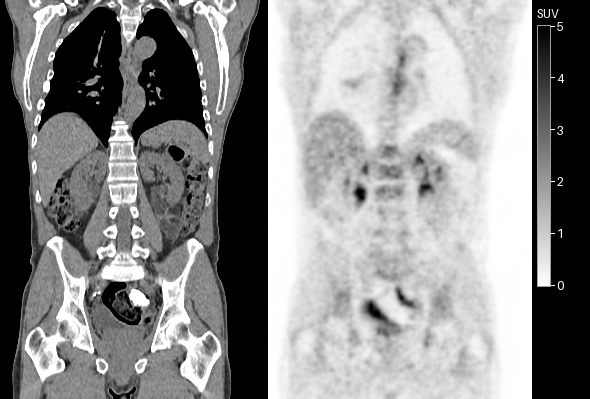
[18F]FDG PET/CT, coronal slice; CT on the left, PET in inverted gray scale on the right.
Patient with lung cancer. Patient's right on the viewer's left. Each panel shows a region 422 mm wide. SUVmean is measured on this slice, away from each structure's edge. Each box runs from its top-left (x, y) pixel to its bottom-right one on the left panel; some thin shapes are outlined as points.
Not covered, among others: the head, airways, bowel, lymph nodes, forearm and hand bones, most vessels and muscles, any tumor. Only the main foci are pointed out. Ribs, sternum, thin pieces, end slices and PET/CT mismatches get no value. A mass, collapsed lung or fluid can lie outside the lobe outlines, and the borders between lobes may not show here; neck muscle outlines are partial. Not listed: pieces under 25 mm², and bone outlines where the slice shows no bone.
The plane lies in the back part of the trunk.
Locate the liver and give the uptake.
At (37, 114) to (97, 205); SUVmean 1.7.
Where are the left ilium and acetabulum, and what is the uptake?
Outline (190, 238) (194, 238) (201, 244) (201, 248) (198, 249) (184, 281) (183, 308) (186, 316) (189, 317) (189, 321) (183, 325) (173, 325) (168, 330) (166, 333) (170, 341) (168, 347) (161, 347) (151, 351) (152, 339) (155, 336) (155, 330) (163, 308) (162, 283) (163, 281) (176, 279) (187, 265) (187, 242); SUVmean 1.6.
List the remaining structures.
Right ribs: (108, 0) to (114, 6) and (68, 22) to (78, 31) and (56, 39) to (61, 46) and (49, 52) to (54, 61) and (48, 69) to (52, 80) and (43, 82) to (48, 91) and (37, 99) to (43, 110) and (35, 114) to (39, 125) and (32, 135) to (36, 147) and (32, 161) to (36, 171) and (36, 191) to (39, 201)
Right iliopsoas: (63, 244) to (86, 274); SUVmean 0.9
Left gluteus minimus: (184, 279) to (201, 329); SUVmean 0.7
Right kidney: (69, 152) to (105, 209); SUVmean 1.7
Sacrum: (101, 264) to (142, 280); SUVmean 1.8
Spleen: (140, 122) to (207, 162); SUVmean 1.3
Right lower lobe: (38, 62) to (122, 145); SUVmean 0.5
Right femur: (25, 320) to (77, 381); SUVmean 0.8
Left iliopsoas: (162, 249) to (186, 278); SUVmean 0.8
Right clavicle: (64, 0) to (76, 6)
Right inferior pubic (ischiopubic) ramus and ischium: (96, 358) to (107, 374); SUVmean 1.1
Right gluteus minimus: outline (56, 275) (62, 281) (62, 302) (50, 323) (44, 327) (39, 327) (40, 322) (51, 310); SUVmean 1.1
Right scapula: outline (60, 2) (65, 4) (64, 14) (60, 16) (56, 12) (54, 13) (51, 20) (44, 26) (37, 43) (29, 71) (28, 98) (31, 108) (28, 110) (24, 102) (23, 81) (27, 54) (35, 36) (34, 13) (36, 9) (44, 7) (46, 4) (56, 6); SUVmean 0.9
Left upper lobe: (137, 9) to (198, 85); SUVmean 0.3
Vertebrae (parts of 12 levels): (140, 0) to (145, 1) and (118, 0) to (140, 20) and (122, 21) to (137, 35) and (124, 34) to (132, 40) and (116, 122) to (122, 123) and (109, 126) to (131, 139) and (109, 142) to (135, 160) and (107, 163) to (137, 181) and (109, 184) to (136, 201) and (109, 206) to (117, 216) and (130, 206) to (137, 216) and (104, 225) to (116, 237) and (131, 225) to (143, 237) and (98, 242) to (134, 263) and (131, 242) to (148, 258); SUVmean 2.0
Left inferior pubic (ischiopubic) ramus and ischium: (135, 358) to (146, 372); SUVmean 1.2
Right ilium and acetabulum: outline (53, 236) (61, 238) (62, 263) (65, 269) (74, 277) (83, 277) (84, 289) (81, 304) (83, 305) (83, 312) (88, 326) (90, 344) (93, 347) (92, 353) (87, 349) (75, 346) (74, 339) (77, 330) (71, 323) (60, 321) (57, 316) (63, 304) (65, 285) (63, 284) (62, 273) (56, 257) (51, 247) (47, 244); SUVmean 1.5
Right upper lobe: (53, 7) to (120, 78); SUVmean 0.4
Right psoas: (84, 185) to (107, 246); SUVmean 0.8
Aorta: (124, 86) to (145, 121) and (135, 37) to (156, 59); SUVmean 1.1
Left lower lobe: (132, 64) to (206, 143); SUVmean 0.4
Left kidney: (140, 152) to (183, 203); SUVmean 2.0
Right humerus: (29, 0) to (40, 8)
Left clavicle: (179, 0) to (192, 5)
Right middle lobe: (49, 77) to (86, 91)
Left ribs: (160, 0) to (167, 5) and (148, 4) to (151, 8) and (178, 28) to (186, 36) and (192, 49) to (197, 59) and (197, 64) to (201, 74) and (199, 81) to (204, 89) and (202, 96) to (206, 104) and (203, 111) to (208, 119) and (205, 124) to (210, 134) and (209, 142) to (212, 153) and (209, 169) to (211, 177) and (205, 193) to (209, 203)
Left gluteus medius: (190, 251) to (218, 327); SUVmean 0.9
Left scapula: outline (196, 0) (201, 0) (204, 6) (211, 4) (216, 7) (219, 13) (225, 15) (226, 21) (222, 33) (228, 60) (227, 85) (225, 100) (220, 113) (216, 113) (220, 77) (215, 36) (205, 15) (202, 12) (194, 12) (194, 2); SUVmean 0.9
Left femur: (165, 322) to (220, 391); SUVmean 0.9
Urinary bladder: (93, 311) to (114, 329); peak SUV 4.8 in this picture
Left psoas: (138, 184) to (160, 246); SUVmean 0.7
Left humerus: (214, 0) to (235, 14); SUVmean 0.4
Right gluteus medius: (25, 249) to (53, 329); SUVmean 0.8
On PET there is increased uptake at (99, 302) to (115, 317), in or next to the urinary bladder (peak above SUV 5, the top of the scale). Increased uptake in or close to the left kidney lies at (153, 185) to (161, 190); peak SUV 4.8 in this picture. On PET there is increased uptake at (87, 187) to (95, 199), in or next to the right kidney (peak above SUV 5, the top of the scale).
A focus of increased uptake lies in the chest, near the midline, next to the right lower lobe and the aorta, at (125, 73) to (134, 93); peak SUV 3.5 in this picture. A focus of increased uptake lies in the chest, near the midline, at (131, 56) to (135, 66); peak SUV 3.4 in this picture.
There is also increased uptake at (130, 290) to (134, 299) (peak SUV 4.9 in this picture), outside the named organs.